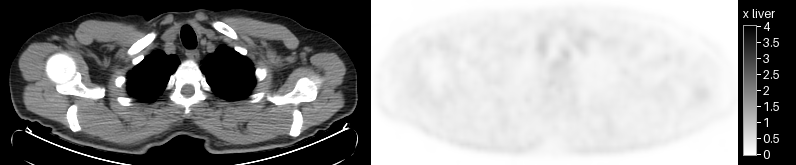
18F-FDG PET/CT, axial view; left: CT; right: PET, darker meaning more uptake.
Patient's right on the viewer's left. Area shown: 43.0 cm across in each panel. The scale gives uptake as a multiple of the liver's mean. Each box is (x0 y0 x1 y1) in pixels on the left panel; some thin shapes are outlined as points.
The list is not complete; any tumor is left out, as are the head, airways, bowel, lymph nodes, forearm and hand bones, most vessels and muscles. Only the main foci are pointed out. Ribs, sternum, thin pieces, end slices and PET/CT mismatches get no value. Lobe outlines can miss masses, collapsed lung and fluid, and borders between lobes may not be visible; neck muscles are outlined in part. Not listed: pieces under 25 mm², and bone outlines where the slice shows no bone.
Level of the thoracic inlet.
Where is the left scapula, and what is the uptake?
Outline 301,78 307,80 315,89 316,95 302,107 302,125 298,134 293,135 290,133 293,123 291,110 282,105 272,105 266,94 269,92 284,95; about 0.3 x liver.
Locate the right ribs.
At (132 52 142 64) and (115 76 124 86) and (170 76 174 85) and (117 98 131 105).
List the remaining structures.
Right lobe of the thyroid: (174 23 180 33)
Upper lobe of the right lung: (128 51 178 102); about 0.2 x liver
Left humerus: (303 76 320 92)
Right scapula: outline 78,74 85,85 103,88 104,93 101,98 84,100 79,104 76,110 79,128 73,130 66,116 69,102 56,85 65,84; about 0.3 x liver
Right humerus: (46 53 78 84); about 0.1 x liver
Vertebrae (parts of two levels): (175 61 200 78) and (170 79 206 111)
Right paraspinal muscles: (156 101 182 120); about 0.3 x liver
Left paraspinal muscles: (191 101 216 122); about 0.4 x liver
Upper lobe of the left lung: (201 46 254 99); about 0.2 x liver
Left clavicle: (215 23 237 38)
Left ribs: (235 42 245 54) and (255 68 266 80) and (201 78 207 87) and (250 93 266 102)
Left lobe of the thyroid: (188 21 201 34)
Right clavicle: (129 34 153 55)